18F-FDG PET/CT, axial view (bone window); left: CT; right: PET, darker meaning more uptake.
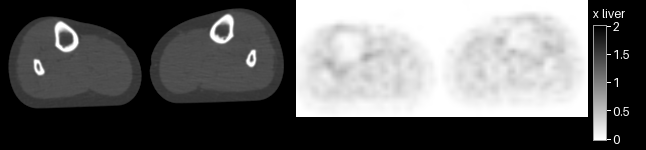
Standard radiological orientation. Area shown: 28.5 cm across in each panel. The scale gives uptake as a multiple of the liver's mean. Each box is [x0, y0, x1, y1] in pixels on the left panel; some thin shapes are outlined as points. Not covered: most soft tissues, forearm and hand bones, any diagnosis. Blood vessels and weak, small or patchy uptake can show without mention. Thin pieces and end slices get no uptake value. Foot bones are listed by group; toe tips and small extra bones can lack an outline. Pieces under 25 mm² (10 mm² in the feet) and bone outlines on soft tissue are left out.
The slice passes through the lower legs.
[{"structure": "left fibula", "location": "[245, 49, 256, 67]"}, {"structure": "right fibula", "location": "[33, 58, 44, 75]"}, {"structure": "left tibia", "location": "[209, 13, 234, 44]", "uptake": "about 0.1 x liver"}, {"structure": "right tibia", "location": "[53, 21, 78, 53]", "uptake": "about 0.2 x liver"}]